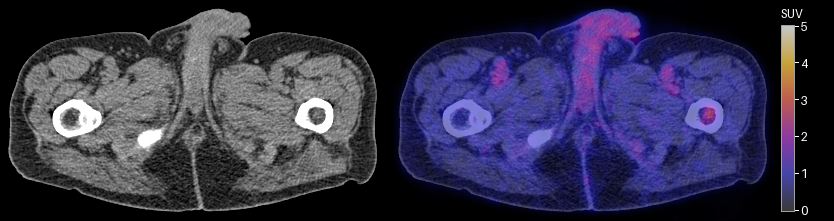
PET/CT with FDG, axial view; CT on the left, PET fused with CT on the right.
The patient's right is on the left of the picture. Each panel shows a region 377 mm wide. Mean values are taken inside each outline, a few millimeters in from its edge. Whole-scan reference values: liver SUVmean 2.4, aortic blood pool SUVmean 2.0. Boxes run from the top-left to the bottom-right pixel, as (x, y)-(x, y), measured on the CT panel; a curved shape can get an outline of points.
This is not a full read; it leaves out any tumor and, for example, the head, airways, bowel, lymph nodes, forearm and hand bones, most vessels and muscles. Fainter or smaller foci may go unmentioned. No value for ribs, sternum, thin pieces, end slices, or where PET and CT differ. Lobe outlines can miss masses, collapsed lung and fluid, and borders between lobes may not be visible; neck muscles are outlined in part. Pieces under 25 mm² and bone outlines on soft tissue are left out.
The slice passes through the pelvis.
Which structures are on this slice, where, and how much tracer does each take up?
The left gluteus maximus is at (241, 145)-(343, 190), SUVmean about 0.8. Right gluteus maximus, (47, 149)-(160, 193), SUVmean about 0.7. Right inferior pubic (ischiopubic) ramus and ischium: (138, 128)-(163, 147). The left femur is at (296, 97)-(333, 132), SUVmean about 1.4. Right femur, (53, 99)-(100, 136), SUVmean about 1.0.